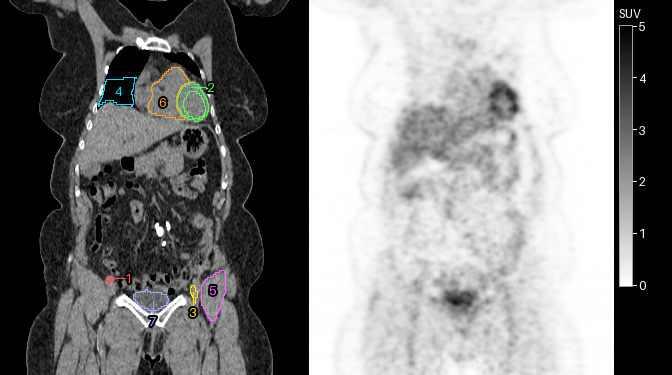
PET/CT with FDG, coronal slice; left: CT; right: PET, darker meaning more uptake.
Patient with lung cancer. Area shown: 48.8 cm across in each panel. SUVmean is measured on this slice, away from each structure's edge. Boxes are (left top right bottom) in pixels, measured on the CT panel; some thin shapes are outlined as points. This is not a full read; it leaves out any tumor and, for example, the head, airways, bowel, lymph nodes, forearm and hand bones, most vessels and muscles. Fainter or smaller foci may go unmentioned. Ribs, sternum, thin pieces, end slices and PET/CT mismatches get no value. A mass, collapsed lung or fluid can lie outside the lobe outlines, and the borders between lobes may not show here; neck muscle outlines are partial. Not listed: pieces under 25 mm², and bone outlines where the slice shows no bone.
The plane lies in the front part of the trunk.
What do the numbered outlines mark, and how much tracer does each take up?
1: right external iliac or femoral artery
2: myocardium, SUVmean about 3.2
3: left external iliac or femoral vein
4: right middle lobe, SUVmean about 0.6
5: left iliopsoas, SUVmean about 0.7
6: right ventricle, SUVmean about 1.6
7: urinary bladder, peak SUV 4.7 in this picture
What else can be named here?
Gallbladder: (83 161 99 177); SUVmean about 1.8
Liver: (79 103 186 171); SUVmean about 2.2
Left upper lobe: outline 165,52 168,54 179,54 180,52 186,54 197,67 200,76 196,76 181,63 168,59
Right upper lobe: (106 47 147 78); SUVmean about 0.6
Pancreas: (135 144 183 173); SUVmean about 1.8
Stomach: (180 126 207 156); SUVmean about 1.2
Right atrium: (134 73 151 106); SUVmean about 1.4
Left ventricle: (184 92 204 117); SUVmean about 2.5
Left external iliac or femoral artery: (192 277 200 290)
Right external iliac or femoral vein: (109 281 116 293)
Right iliopsoas: (76 266 108 323); SUVmean about 0.9
Left pubic bone: outline 180,294 186,300 186,303 176,306 167,317 163,327 158,327 154,321 154,315; SUVmean about 2.0
Right pubic bone: outline 121,294 125,294 151,315 151,325 144,327 142,322 127,306 115,303 116,298; SUVmean about 1.7
Right ilium: (68 255 71 260)
Sternum: (142 37 169 51)
Right ribs: (116 47 120 53) and (105 67 108 74) and (99 86 102 95) and (93 103 96 111) and (87 120 90 128) and (79 141 83 147) and (74 163 78 173) and (74 186 78 194)
Left ribs: (188 52 192 59) and (199 71 203 78) and (206 88 209 96) and (211 107 212 115) and (215 124 219 132) and (221 146 224 155) and (222 174 226 186)
On PET there is increased uptake at (142 298 152 305), in or next to the urinary bladder (peak SUV 4.7 in this picture).